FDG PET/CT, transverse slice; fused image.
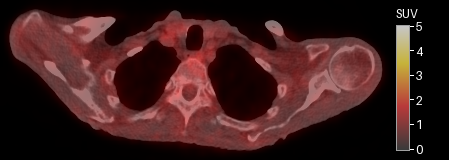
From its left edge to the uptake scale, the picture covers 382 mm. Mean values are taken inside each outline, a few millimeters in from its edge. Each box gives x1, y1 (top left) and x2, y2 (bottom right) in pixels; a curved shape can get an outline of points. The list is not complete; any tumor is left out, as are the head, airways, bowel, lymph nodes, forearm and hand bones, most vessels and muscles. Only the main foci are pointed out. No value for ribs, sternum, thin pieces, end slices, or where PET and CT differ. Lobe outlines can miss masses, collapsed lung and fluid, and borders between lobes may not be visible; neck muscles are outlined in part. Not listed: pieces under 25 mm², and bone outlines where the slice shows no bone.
Level of the thoracic inlet.
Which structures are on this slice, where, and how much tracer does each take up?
Structures:
- Left upper lobe: x1=210 y1=46 x2=275 y2=118; SUVmean 0.3
- Right upper lobe: x1=114 y1=42 x2=177 y2=108; SUVmean 0.4
- Left thyroid lobe: x1=202 y1=22 x2=212 y2=38
- Right thyroid lobe: x1=177 y1=20 x2=192 y2=40
- Left deep back muscles: x1=191 y1=111 x2=214 y2=133; SUVmean 0.8
- Right deep back muscles: x1=158 y1=106 x2=181 y2=130; SUVmean 0.9
- Left clavicle: x1=265 y1=20 x2=282 y2=35
- Right clavicle: x1=60 y1=16 x2=115 y2=41; SUVmean 0.8
- Left humerus: x1=328 y1=45 x2=374 y2=89; SUVmean 0.9
- Left scapula: outline 324,69 328,70 340,90 325,89 306,108 295,113 288,123 264,131 272,124 283,123 302,105 310,76 and x1=310 y1=44 x2=327 y2=59 and x1=249 y1=132 x2=262 y2=140; SUVmean 0.8
- Right scapula: outline 44,61 54,63 77,88 86,87 86,73 81,69 82,62 86,61 92,70 89,93 112,119 103,122 95,118 68,85 45,66 and x1=19 y1=14 x2=47 y2=41; SUVmean 0.7
- Vertebrae (parts of two levels): x1=175 y1=59 x2=206 y2=82 and outline 178,82 186,82 181,88 181,96 187,102 195,98 198,85 201,85 212,105 196,108 185,122 181,109 165,101; SUVmean 1.3
- Right ribs: x1=127 y1=48 x2=141 y2=56 and x1=105 y1=71 x2=113 y2=82 and x1=108 y1=95 x2=120 y2=107 and x1=131 y1=111 x2=155 y2=119
- Left ribs: x1=255 y1=59 x2=270 y2=71 and x1=207 y1=83 x2=213 y2=93 and x1=278 y1=85 x2=286 y2=96 and x1=267 y1=106 x2=277 y2=118 and x1=217 y1=115 x2=255 y2=128